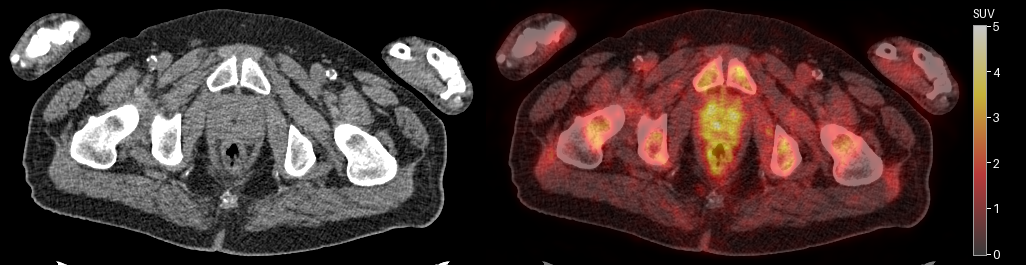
18F-FDG PET/CT, axial view; CT on the left, PET fused with CT on the right.
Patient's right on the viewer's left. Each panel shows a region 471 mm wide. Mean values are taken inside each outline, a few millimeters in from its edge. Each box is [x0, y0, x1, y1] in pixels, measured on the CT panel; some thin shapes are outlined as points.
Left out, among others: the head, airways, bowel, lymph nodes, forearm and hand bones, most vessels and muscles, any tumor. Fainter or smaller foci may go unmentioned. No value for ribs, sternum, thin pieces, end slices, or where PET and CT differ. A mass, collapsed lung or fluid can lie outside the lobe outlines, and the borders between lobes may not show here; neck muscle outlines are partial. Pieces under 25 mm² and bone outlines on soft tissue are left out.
Pelvis.
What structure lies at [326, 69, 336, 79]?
Left femoral artery.
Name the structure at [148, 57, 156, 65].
Right femoral artery.
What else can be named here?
Right ischium: [152, 114, 182, 165]; mean SUV 1.9
Right iliopsoas muscle: [103, 69, 139, 100]; mean SUV 0.9
Right femoral vein: [160, 55, 168, 65]
Left femoral vein: [315, 69, 320, 76]
Left gluteus maximus: [248, 186, 405, 228]; mean SUV 0.7
Left femur: [334, 123, 396, 185]; mean SUV 1.4
Left iliopsoas muscle: [342, 87, 371, 123]; mean SUV 1.1
Right gluteus maximus: [55, 166, 204, 227]; mean SUV 0.7
Right pubis: [206, 57, 236, 91]; mean SUV 2.6
Coccyx or lowest sacrum: [223, 192, 233, 203]
Left pubis: [241, 58, 270, 94]; mean SUV 2.5
Right femur: [70, 103, 139, 168]; mean SUV 1.4
Left ischium: [285, 124, 314, 176]; mean SUV 2.2